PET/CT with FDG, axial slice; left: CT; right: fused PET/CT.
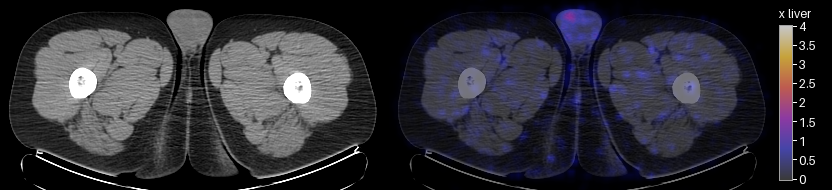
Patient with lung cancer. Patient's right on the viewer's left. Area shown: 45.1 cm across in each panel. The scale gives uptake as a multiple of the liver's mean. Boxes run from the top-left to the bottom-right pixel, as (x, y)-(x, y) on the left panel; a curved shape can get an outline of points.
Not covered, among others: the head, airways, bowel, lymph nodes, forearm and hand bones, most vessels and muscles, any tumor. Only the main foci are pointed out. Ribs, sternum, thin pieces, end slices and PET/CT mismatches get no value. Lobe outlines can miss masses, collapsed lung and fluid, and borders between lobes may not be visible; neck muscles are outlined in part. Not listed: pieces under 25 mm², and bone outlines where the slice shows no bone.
Upper thighs.
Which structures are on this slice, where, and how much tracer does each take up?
Structures:
Left gluteus maximus: (264, 116)-(304, 153); mean uptake 0.1 times the liver's
Right gluteus maximus: (74, 115)-(118, 152); mean uptake 0.2 times the liver's
Left femur: (283, 72)-(311, 103); mean uptake 0.2 times the liver's
Right femur: (69, 67)-(96, 98); mean uptake 0.2 times the liver's